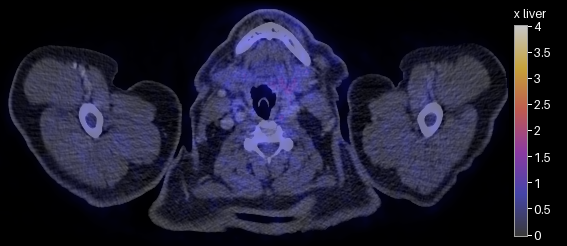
PET/CT with FDG, axial view; PET fused with CT.
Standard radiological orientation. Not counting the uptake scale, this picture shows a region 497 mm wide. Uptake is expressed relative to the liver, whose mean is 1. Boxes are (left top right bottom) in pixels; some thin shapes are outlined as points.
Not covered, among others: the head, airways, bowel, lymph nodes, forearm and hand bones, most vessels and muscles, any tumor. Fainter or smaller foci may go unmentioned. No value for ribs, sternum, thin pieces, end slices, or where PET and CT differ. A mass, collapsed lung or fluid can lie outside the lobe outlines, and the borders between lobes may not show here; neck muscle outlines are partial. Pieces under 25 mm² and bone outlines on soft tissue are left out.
Level of the middle cervical spine.
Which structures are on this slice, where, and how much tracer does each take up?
The left humerus is at (418 102 442 137), about 0.4 x liver. Right humerus, (79 103 102 138), about 0.5 x liver. Cervical vertebrae (parts of two levels): (260 120 276 127) and outline 257,127 265,137 273,137 280,128 284,131 281,136 291,139 291,143 287,143 286,148 281,147 277,151 280,147 279,141 258,141 256,147 260,154 254,148 246,148 246,138 251,140 255,136 254,131.